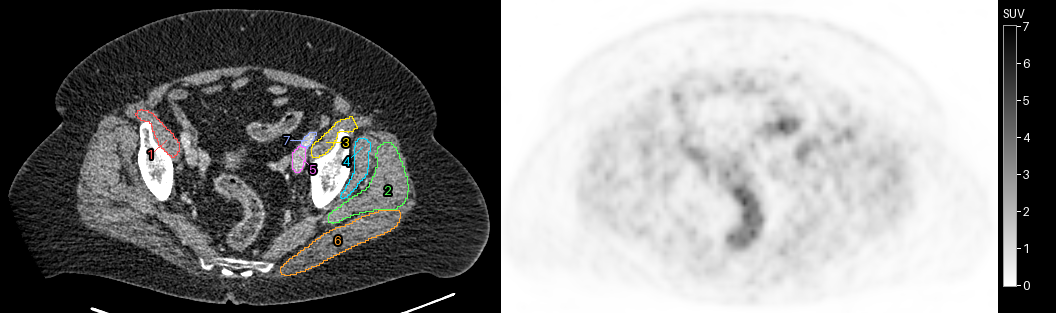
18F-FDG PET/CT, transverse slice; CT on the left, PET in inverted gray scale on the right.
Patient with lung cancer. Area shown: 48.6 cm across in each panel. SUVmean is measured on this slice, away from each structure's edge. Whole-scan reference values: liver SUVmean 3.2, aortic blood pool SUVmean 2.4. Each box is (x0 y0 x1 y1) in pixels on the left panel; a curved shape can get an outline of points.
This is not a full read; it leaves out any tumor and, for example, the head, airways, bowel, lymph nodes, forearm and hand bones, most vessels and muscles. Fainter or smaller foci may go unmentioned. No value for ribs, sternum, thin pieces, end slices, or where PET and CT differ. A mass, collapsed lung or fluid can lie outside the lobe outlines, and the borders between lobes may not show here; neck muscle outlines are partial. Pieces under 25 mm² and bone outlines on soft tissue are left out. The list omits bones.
The slice passes through the pelvis.
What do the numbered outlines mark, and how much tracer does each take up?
1: right iliopsoas muscle, mean SUV 1.1
2: left gluteus medius, mean SUV 1.3
3: left iliopsoas muscle, mean SUV 1.3
4: left gluteus minimus, mean SUV 1.1
5: left external iliac vein, mean SUV 2.3, below the liver
6: left gluteus maximus, mean SUV 0.8
7: left external iliac artery
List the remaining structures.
Right external iliac artery: (180 132 190 148)
Right iliac vein: (184 146 196 166)
Right gluteus maximus: outline 83,187 171,236 193,255 197,268 184,271 157,252 89,225 78,208 78,195; mean SUV 0.9
Right gluteus medius: (83 130 128 200); mean SUV 1.1
Right gluteus minimus: (118 127 146 191); mean SUV 0.8